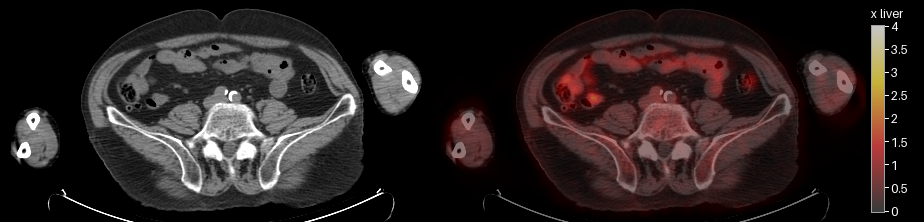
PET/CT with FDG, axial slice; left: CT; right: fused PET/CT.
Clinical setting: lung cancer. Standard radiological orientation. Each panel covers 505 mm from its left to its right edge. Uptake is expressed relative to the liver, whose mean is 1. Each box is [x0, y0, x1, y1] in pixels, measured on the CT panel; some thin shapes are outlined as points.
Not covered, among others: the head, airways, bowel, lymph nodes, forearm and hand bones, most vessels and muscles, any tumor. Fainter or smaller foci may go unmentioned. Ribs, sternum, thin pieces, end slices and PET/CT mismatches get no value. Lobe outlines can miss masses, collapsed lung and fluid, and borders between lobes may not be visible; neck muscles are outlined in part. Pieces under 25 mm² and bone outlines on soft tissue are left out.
The slice passes through the pelvis.
Left common iliac artery at [229, 91, 240, 101]. Right common iliac artery: [214, 86, 227, 97]. Left common iliac vein: [218, 97, 226, 101]. Right common iliac vein at [204, 96, 216, 107]. The left paraspinal muscles are at [237, 163, 257, 192], about 0.2 x liver. The right paraspinal muscles are at [203, 160, 227, 192], about 0.2 x liver. Left gluteus maximus at [282, 165, 307, 184]. Right gluteus maximus at [159, 177, 179, 194]. Left gluteus medius, outline 341,118 346,118 347,124 329,142 295,165 287,167 283,164 284,157 293,146, about 0.3 x liver. Right gluteus medius, outline 118,127 131,130 167,148 175,156 178,169 170,171 140,152 117,134 115,129, about 0.4 x liver. Left iliopsoas muscle [260, 100, 326, 133]: about 0.4 x liver. Right iliopsoas muscle, [141, 103, 199, 133], about 0.4 x liver. Left iliac bone outline 346,94 353,99 353,113 342,116 289,145 278,163 276,181 269,188 263,188 259,181 259,168 278,139 319,125: about 0.5 x liver. Right iliac bone, outline 108,107 113,107 146,130 179,140 200,169 199,190 189,188 182,181 181,163 171,148 135,129 112,122, about 0.5 x liver. The sacrum is at [263, 140, 270, 144] and [188, 143, 192, 147]. Vertebra [191, 104, 263, 143] and [207, 144, 222, 160] and [236, 145, 250, 159]: about 0.7 x liver.